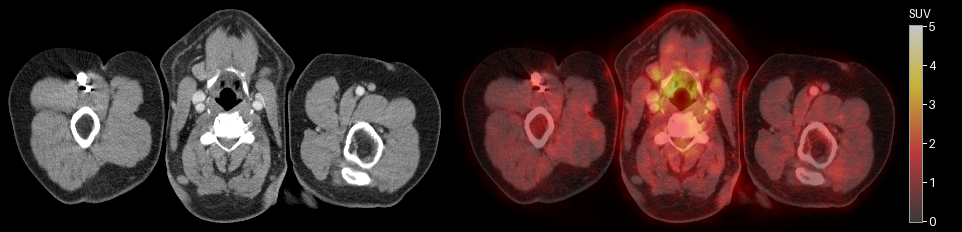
18F-FDG PET/CT, axial slice; left: CT; right: fused PET/CT.
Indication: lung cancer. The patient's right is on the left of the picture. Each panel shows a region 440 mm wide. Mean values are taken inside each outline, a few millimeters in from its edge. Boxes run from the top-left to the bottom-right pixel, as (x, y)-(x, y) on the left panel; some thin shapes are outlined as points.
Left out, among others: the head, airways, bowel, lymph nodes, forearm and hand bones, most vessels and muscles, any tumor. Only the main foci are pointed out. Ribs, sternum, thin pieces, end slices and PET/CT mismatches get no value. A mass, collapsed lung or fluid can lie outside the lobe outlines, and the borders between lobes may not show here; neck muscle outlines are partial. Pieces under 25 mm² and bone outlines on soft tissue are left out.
Middle of the neck.
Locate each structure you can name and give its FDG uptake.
[{"structure": "left humerus", "location": "(344, 122)-(383, 171)", "uptake": "SUVmean about 1.1"}, {"structure": "right humerus", "location": "(71, 106)-(99, 148)", "uptake": "SUVmean about 1.3"}, {"structure": "left scapula", "location": "(342, 168)-(371, 184)", "uptake": "SUVmean about 0.9"}, {"structure": "cervical vertebrae (parts of two levels)", "location": "(220, 114)-(235, 123) and outline (236, 114) (238, 115) (238, 117) (239, 118) (241, 118) (241, 120) (243, 124) (250, 123) (249, 123) (248, 125) (246, 125) (242, 127) (242, 133) (243, 134) (247, 134) (248, 132) (250, 132) (250, 133) (253, 135) (253, 140) (252, 142) (240, 142) (238, 145) (235, 147) (235, 148) (229, 149) (228, 151) (227, 149) (225, 149) (223, 148) (223, 147) (225, 147) (225, 148) (228, 150) (229, 149) (232, 149) (234, 144) (236, 144) (237, 143) (237, 141) (240, 139) (240, 137) (239, 136) (229, 136) (228, 134) (226, 134) (225, 136) (223, 136) (222, 134) (221, 136) (219, 136) (219, 135) (218, 134) (216, 134) (216, 132) (214, 131) (214, 123) (216, 122) (216, 118) (218, 117) (219, 115) (218, 123) (219, 124) (220, 123) (222, 124) (222, 128) (225, 130) (232, 129) (233, 127) (235, 127) (237, 125) (237, 121) (236, 120) (235, 122) (233, 123) (234, 121) (236, 120) and (200, 134)-(221, 146)"}]